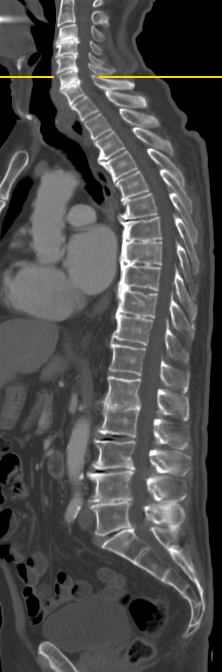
Sagittal CT along the spine; the yellow line, broken over the vertebra, marks the level of the next picture.
Level: C6.
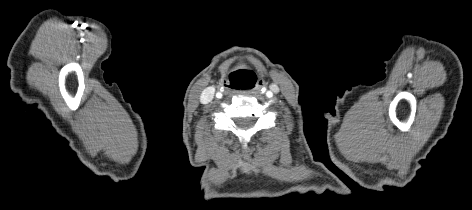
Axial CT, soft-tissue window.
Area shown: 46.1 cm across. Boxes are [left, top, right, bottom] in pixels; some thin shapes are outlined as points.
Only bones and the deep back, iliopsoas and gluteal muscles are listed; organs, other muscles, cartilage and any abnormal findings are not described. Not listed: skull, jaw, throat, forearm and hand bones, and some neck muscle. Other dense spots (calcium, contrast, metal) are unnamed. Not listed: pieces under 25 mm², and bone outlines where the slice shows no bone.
On this slice:
C6 vertebra: [222, 97, 270, 116] and [254, 121, 274, 133] and [215, 124, 237, 134]
Part of C7: [214, 114, 233, 125] and [257, 112, 274, 122] and [237, 129, 253, 139]
Left humerus: [389, 92, 415, 132]
Right humerus: [59, 61, 84, 110]
Left deep back muscles (part): [255, 148, 270, 162]
Right deep back muscles (part): [214, 146, 233, 165]